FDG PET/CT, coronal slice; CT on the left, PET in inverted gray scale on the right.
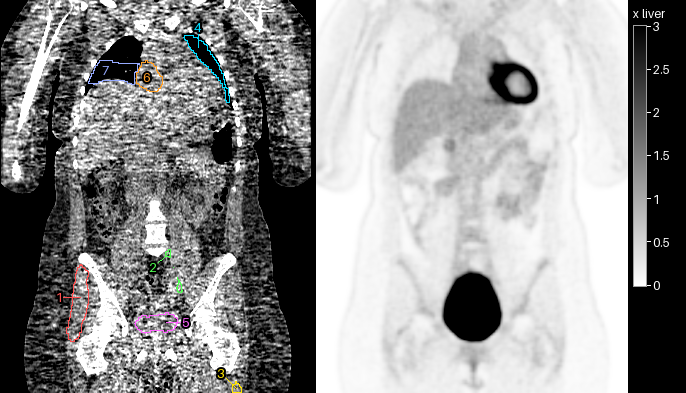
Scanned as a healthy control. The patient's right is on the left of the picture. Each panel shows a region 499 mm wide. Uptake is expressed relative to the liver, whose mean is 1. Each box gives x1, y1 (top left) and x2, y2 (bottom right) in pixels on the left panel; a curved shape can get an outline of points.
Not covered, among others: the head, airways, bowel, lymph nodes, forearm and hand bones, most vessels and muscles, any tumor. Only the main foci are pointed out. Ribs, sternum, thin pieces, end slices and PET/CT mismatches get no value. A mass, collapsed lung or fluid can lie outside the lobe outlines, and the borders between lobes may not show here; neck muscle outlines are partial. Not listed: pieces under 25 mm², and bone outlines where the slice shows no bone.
The plane lies in the middle of the trunk.
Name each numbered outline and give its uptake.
1: right gluteus medius, mean uptake 0.3 times the liver's
2: left iliac vein
3: left gluteus maximus
4: left upper lobe, mean uptake 0.3 times the liver's
5: urinary bladder, peak above 3 times the liver's mean, the top of the scale
6: right atrium, mean uptake 0.9 times the liver's
7: right middle lobe, mean uptake 0.3 times the liver's
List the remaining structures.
Liver: x1=77 y1=81 x2=191 y2=181; here 1.0 times the whole liver's mean
Right lower lobe: x1=85 y1=84 x2=92 y2=93
Right upper lobe: x1=101 y1=38 x2=141 y2=62; mean uptake 0.2 times the liver's
Pancreas: x1=128 y1=147 x2=153 y2=174 and x1=168 y1=138 x2=188 y2=156; mean uptake 0.7 times the liver's
Stomach: x1=182 y1=111 x2=212 y2=143; mean uptake 0.6 times the liver's
Left thyroid lobe: x1=157 y1=0 x2=165 y2=8
Right thyroid lobe: x1=147 y1=0 x2=156 y2=8
Myocardium: x1=172 y1=62 x2=220 y2=105; above 3 times the liver's mean, the top of the scale
Left ventricle: x1=183 y1=70 x2=215 y2=102; mean uptake 1.6 times the liver's
Right ventricle: x1=157 y1=73 x2=182 y2=102; mean uptake 1.0 times the liver's
Aorta: x1=156 y1=169 x2=165 y2=200; mean uptake 0.7 times the liver's
Left iliac artery: x1=171 y1=274 x2=177 y2=289
Right iliac vein: x1=132 y1=248 x2=145 y2=285
Inferior vena cava: x1=140 y1=176 x2=145 y2=191
Junction of the right ventricular outflow tract and the main pulmonary artery: x1=167 y1=43 x2=187 y2=65; mean uptake 0.8 times the liver's
Right gluteus maximus: x1=75 y1=386 x2=81 y2=392
Left gluteus medius: x1=224 y1=267 x2=243 y2=326; mean uptake 0.2 times the liver's
Left gluteus minimus: x1=214 y1=280 x2=229 y2=327; mean uptake 0.2 times the liver's
Right gluteus minimus: outline 89,277 93,277 99,300 95,316 82,332 91,303; mean uptake 0.3 times the liver's
Left iliopsoas: x1=169 y1=210 x2=220 y2=304; mean uptake 0.3 times the liver's
Right iliopsoas: x1=93 y1=213 x2=140 y2=303; mean uptake 0.3 times the liver's
Left ilium and acetabulum: outline 226,254 231,254 235,260 221,274 215,286 212,301 215,316 202,317 196,323 192,323 190,335 188,336 185,333 185,321 190,316 200,296 218,270 220,261; mean uptake 0.6 times the liver's
Left pubic bone: x1=163 y1=348 x2=176 y2=361
Right ilium and acetabulum: outline 83,252 92,258 100,275 111,292 114,293 121,314 126,321 125,336 122,336 122,328 117,323 109,319 98,319 96,314 100,308 100,293 93,274 79,260 80,254; mean uptake 0.5 times the liver's
Right pubic bone: x1=136 y1=350 x2=146 y2=361
Left clavicle: x1=165 y1=16 x2=178 y2=30 and x1=192 y1=0 x2=204 y2=3; mean uptake 0.7 times the liver's
Right clavicle: x1=134 y1=18 x2=148 y2=33 and x1=101 y1=0 x2=115 y2=8; mean uptake 0.5 times the liver's
Left femur: x1=194 y1=317 x2=239 y2=371; mean uptake 0.3 times the liver's
Right femur: x1=76 y1=317 x2=118 y2=374; mean uptake 0.3 times the liver's
Left humerus: x1=238 y1=0 x2=262 y2=31; mean uptake 0.3 times the liver's
Right humerus: outline 48,0 71,0 72,8 61,23 51,44 25,118 17,134 21,104 48,21 and x1=12 y1=160 x2=20 y2=179; mean uptake 0.3 times the liver's
Left scapula: x1=224 y1=0 x2=229 y2=6
Right scapula: x1=80 y1=1 x2=86 y2=9
Sternum: x1=159 y1=31 x2=169 y2=36 and x1=149 y1=32 x2=155 y2=37
Vertebrae (parts of three levels): x1=145 y1=201 x2=164 y2=219 and x1=145 y1=224 x2=166 y2=242 and x1=146 y1=248 x2=165 y2=256; mean uptake 0.8 times the liver's
Right ribs: x1=124 y1=32 x2=128 y2=34 and x1=106 y1=43 x2=111 y2=49 and x1=91 y1=60 x2=95 y2=65 and x1=84 y1=73 x2=88 y2=78 and x1=80 y1=87 x2=83 y2=93 and x1=80 y1=100 x2=83 y2=109 and x1=74 y1=116 x2=78 y2=125 and x1=73 y1=136 x2=76 y2=146 and x1=73 y1=160 x2=76 y2=168
Left ribs: x1=188 y1=28 x2=191 y2=31 and x1=206 y1=40 x2=210 y2=44 and x1=218 y1=57 x2=222 y2=62 and x1=224 y1=72 x2=228 y2=78 and x1=229 y1=87 x2=234 y2=94 and x1=232 y1=100 x2=236 y2=109 and x1=235 y1=116 x2=238 y2=125 and x1=237 y1=136 x2=240 y2=144 and x1=236 y1=161 x2=239 y2=169 and x1=232 y1=186 x2=234 y2=190
On PET there is increased uptake at x1=127 y1=271 x2=184 y2=341, in or next to the urinary bladder (peak above 3 times the liver's mean, the top of the scale). The bladder's area of uptake on PET is larger than its outline on the CT.